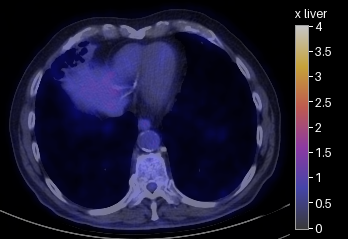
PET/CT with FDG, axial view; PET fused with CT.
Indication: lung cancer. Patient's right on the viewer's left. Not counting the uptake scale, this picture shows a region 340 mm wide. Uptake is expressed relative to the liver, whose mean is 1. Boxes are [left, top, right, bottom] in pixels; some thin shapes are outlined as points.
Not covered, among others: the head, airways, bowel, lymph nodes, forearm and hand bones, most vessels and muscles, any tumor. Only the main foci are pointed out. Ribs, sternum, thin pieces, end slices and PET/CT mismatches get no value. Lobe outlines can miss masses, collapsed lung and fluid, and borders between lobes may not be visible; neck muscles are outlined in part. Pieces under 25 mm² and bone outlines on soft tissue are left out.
Level of the lung bases and upper abdomen.
Liver [64, 67, 115, 111]: here 0.9 times the whole liver's mean. Left lower lobe [163, 63, 256, 199]: mean uptake 0.2 times the liver's. The right lower lobe is at [35, 84, 136, 207], mean uptake 0.2 times the liver's. Right middle lobe at [58, 43, 86, 71] and [38, 70, 56, 94]. The left upper lobe is at [178, 32, 228, 84], mean uptake 0.1 times the liver's. The myocardium is at [141, 43, 177, 105]. The left ventricle is at [153, 47, 169, 73]. Right ventricle, [112, 46, 151, 84], mean uptake 0.6 times the liver's. Aorta [137, 130, 160, 149]: mean uptake 0.7 times the liver's. Inferior vena cava [105, 99, 123, 116]: mean uptake 0.8 times the liver's. The left deep back muscles are at [158, 203, 196, 218], mean uptake 0.3 times the liver's. Right deep back muscles, [117, 204, 150, 220], mean uptake 0.3 times the liver's. The sternum is at [126, 27, 144, 38]. Vertebrae (parts of two levels), [129, 154, 177, 206] and [151, 203, 157, 219], mean uptake 0.7 times the liver's. The right ribs are at [63, 43, 69, 50] and [30, 72, 41, 95] and [29, 112, 34, 129] and [32, 143, 39, 161] and [46, 179, 65, 202] and outline 130,181 133,183 135,191 126,204 117,210 104,214 89,213 91,210 108,208 121,201 130,190. The left ribs are at [209, 33, 222, 47] and [237, 59, 249, 79] and [253, 93, 261, 110] and [257, 127, 261, 146] and [234, 166, 255, 195] and outline 170,181 181,195 195,201 215,204 209,207 202,207 184,202 169,188 168,184.